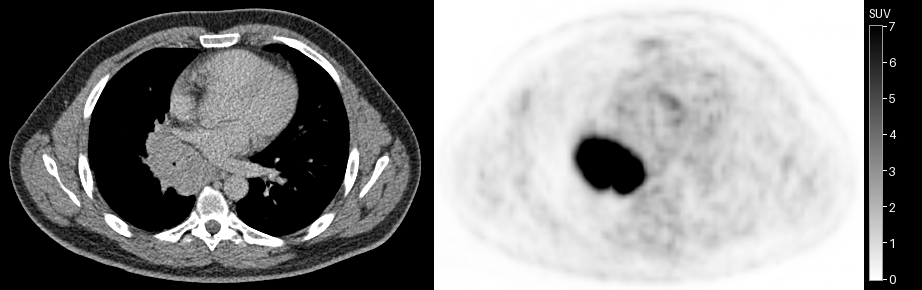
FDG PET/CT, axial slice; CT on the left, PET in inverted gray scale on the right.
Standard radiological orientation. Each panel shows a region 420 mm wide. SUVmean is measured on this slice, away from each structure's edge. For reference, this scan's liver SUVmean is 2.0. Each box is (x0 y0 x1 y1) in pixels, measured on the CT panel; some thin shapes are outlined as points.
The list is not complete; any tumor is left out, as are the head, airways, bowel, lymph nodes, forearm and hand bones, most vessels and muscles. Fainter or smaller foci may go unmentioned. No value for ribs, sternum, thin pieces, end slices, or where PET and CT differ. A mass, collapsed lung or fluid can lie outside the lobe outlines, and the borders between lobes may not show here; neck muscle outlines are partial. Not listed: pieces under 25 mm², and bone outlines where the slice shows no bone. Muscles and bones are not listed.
Chest.
Outlined structures:
Lower lobe of the left lung: (236 144 347 235); mean SUV 1.0, below the liver
Lower lobe of the right lung: (90 146 192 230); mean SUV 0.5, well below the liver
Middle lobe of the right lung: outline 171,49 194,49 197,54 170,81 163,117 154,113 139,125 140,130 131,142 132,149 105,146 90,139 91,121 108,104 129,95 131,81 137,80; mean SUV 0.7, well below the liver
Upper lobe of the left lung: (261 44 347 156); mean SUV 0.9, below the liver
Upper lobe of the right lung: outline 156,49 170,49 137,79 130,81 129,94 108,103 91,120 94,107 111,78 131,61 and (88 140 104 157)
Heart muscle: outline 276,69 297,78 300,97 294,117 286,128 274,139 258,142 251,134 266,129 281,116 287,99 284,87 271,86 250,105 242,105 233,99 233,94; mean SUV 1.7, similar to the liver
Left atrium: (188 121 249 163); mean SUV 1.9, similar to the liver
Right atrium: (168 75 197 119); mean SUV 1.7, similar to the liver
Left ventricle: (228 86 286 133); mean SUV 2.0, similar to the liver
Right ventricle: (195 50 275 93); mean SUV 1.5, below the liver
Aorta: (199 92 227 122) and (224 175 249 200); mean SUV 1.7, similar to the liver
Increased uptake in the chest, right of the midline covers (138 131 217 197) (peak above the display maximum of SUV 7).